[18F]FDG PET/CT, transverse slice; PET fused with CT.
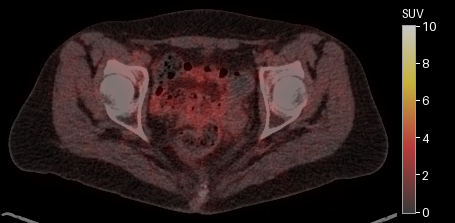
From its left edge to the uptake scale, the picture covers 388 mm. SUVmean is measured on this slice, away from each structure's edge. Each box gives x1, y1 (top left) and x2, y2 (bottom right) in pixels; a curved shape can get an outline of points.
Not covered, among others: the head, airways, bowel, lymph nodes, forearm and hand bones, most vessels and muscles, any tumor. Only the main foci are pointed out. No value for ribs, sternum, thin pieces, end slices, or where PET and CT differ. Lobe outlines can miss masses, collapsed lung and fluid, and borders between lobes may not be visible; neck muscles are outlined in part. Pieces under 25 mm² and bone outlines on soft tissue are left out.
Pelvic level.
The left external iliac or femoral artery is at x1=265 y1=49 x2=272 y2=57. Right external iliac or femoral artery at x1=133 y1=50 x2=140 y2=56. The left external iliac or femoral vein is at x1=256 y1=54 x2=264 y2=62. Right external iliac or femoral vein at x1=139 y1=54 x2=150 y2=63. Left gluteus maximus outline 350,112 349,129 334,151 288,166 253,185 224,190 222,184 227,178 240,174 274,147 334,126: SUVmean 0.6. The right gluteus maximus is at outline 54,109 76,129 140,152 151,163 177,178 177,188 165,190 118,163 74,153 62,143, SUVmean 0.7. Left gluteus medius x1=313 y1=69 x2=349 y2=128: SUVmean 0.8. Right gluteus medius, x1=53 y1=70 x2=90 y2=129, SUVmean 0.8. Left gluteus minimus outline 322,61 329,64 323,97 312,117 304,120 302,114 315,93 318,67: SUVmean 0.9. The right gluteus minimus is at x1=81 y1=86 x2=106 y2=119. The left iliopsoas is at x1=270 y1=38 x2=312 y2=65, SUVmean 0.7. Right iliopsoas, x1=93 y1=38 x2=138 y2=63, SUVmean 0.8. Left hip bone around the acetabulum x1=259 y1=61 x2=306 y2=139: SUVmean 0.9. The right hip bone around the acetabulum is at x1=104 y1=60 x2=147 y2=140, SUVmean 0.9. The coccyx or lowest sacrum is at x1=199 y1=186 x2=206 y2=199. The left femur is at x1=273 y1=76 x2=307 y2=109, SUVmean 0.4. The right femur is at x1=98 y1=75 x2=133 y2=108, SUVmean 0.4.